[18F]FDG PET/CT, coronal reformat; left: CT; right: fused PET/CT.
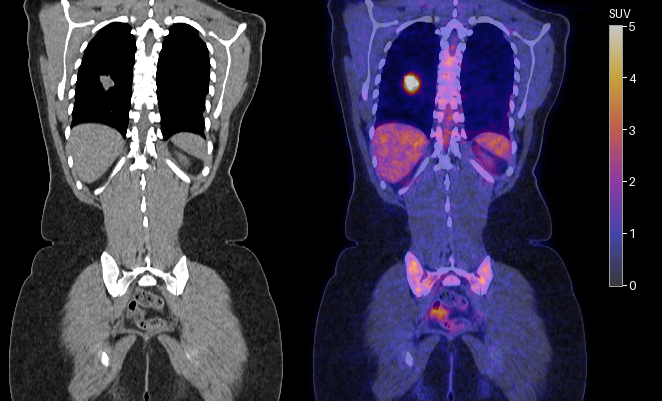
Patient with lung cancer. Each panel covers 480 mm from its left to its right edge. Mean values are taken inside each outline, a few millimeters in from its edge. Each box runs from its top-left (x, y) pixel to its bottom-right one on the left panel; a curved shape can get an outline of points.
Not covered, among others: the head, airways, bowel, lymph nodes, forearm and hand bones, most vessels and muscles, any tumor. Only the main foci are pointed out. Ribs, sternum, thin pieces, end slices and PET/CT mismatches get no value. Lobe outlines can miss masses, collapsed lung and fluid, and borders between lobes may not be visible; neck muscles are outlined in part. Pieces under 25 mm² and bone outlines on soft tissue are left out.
The plane lies in the back part of the trunk.
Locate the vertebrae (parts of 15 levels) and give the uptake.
At (149, 0) to (153, 5) and (148, 9) to (151, 16) and (130, 17) to (134, 21) and (164, 17) to (170, 23) and (139, 19) to (160, 31) and (137, 28) to (145, 36) and (154, 30) to (161, 36) and (138, 41) to (144, 55) and (150, 43) to (156, 57) and (135, 56) to (154, 70) and (133, 69) to (152, 83) and (133, 84) to (153, 96) and (134, 97) to (152, 110) and (133, 112) to (139, 123) and (149, 112) to (154, 123) and (132, 127) to (136, 140) and (146, 127) to (154, 153) and (127, 144) to (147, 168) and (151, 144) to (156, 156) and (129, 165) to (132, 170) and (141, 174) to (144, 186) and (141, 197) to (144, 211) and (143, 217) to (146, 226); mean SUV 1.8.
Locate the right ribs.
At (115, 17) to (126, 21) and (92, 22) to (107, 33) and (132, 30) to (134, 33) and (136, 41) to (139, 48) and (80, 43) to (86, 51) and (135, 52) to (136, 57) and (75, 60) to (79, 68) and (71, 75) to (76, 85) and (68, 90) to (73, 96) and (131, 97) to (132, 102) and (68, 105) to (72, 115) and (129, 111) to (132, 117) and (65, 127) to (69, 140) and (126, 129) to (130, 136) and (68, 157) to (71, 166) and (114, 157) to (123, 171) and (77, 182) to (79, 188) and (95, 187) to (101, 192).
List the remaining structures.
Left iliac bone: (173, 255) to (187, 293); mean SUV 2.3
Right ischium: (101, 352) to (108, 364)
Upper lobe of the left lung: (162, 22) to (209, 66); mean SUV 0.7
Liver: (70, 124) to (123, 183); mean SUV 2.4
Right scapula: outline (62, 0) (67, 2) (67, 14) (71, 21) (89, 22) (91, 19) (94, 21) (85, 23) (80, 27) (73, 27) (69, 34) (64, 54) (64, 87) (62, 98) (59, 98) (58, 86) (63, 76) (63, 54) (69, 29); mean SUV 0.8
Left ribs: outline (176, 17) (183, 17) (188, 21) (196, 22) (203, 30) (203, 35) (201, 31) (199, 31) (196, 27) (194, 27) (190, 23) (187, 23) (186, 21) (173, 21) and (162, 30) to (167, 35) and (207, 43) to (212, 53) and (157, 43) to (161, 51) and (155, 56) to (157, 63) and (210, 58) to (215, 68) and (210, 73) to (215, 81) and (153, 81) to (155, 89) and (209, 86) to (213, 95) and (154, 94) to (156, 104) and (205, 101) to (209, 111) and (155, 112) to (159, 121) and (205, 118) to (209, 130) and (156, 129) to (161, 138) and (208, 142) to (211, 153) and outline (167, 159) (173, 165) (175, 165) (179, 171) (183, 172) (184, 175) (189, 178) (189, 181) (185, 181) (184, 179) (182, 179) (171, 168) (169, 163) (167, 162) and (202, 167) to (207, 175)
Left gluteus maximus: (162, 264) to (237, 400); mean SUV 0.6
Lower lobe of the left lung: (155, 49) to (209, 138); mean SUV 0.9
Sacrum: outline (145, 257) (149, 260) (148, 265) (150, 268) (156, 268) (163, 274) (169, 274) (175, 279) (175, 293) (167, 288) (162, 276) (152, 273) (149, 269) (143, 269) (129, 281) (125, 291) (120, 295) (118, 279) (124, 276) (123, 270) (124, 272) (132, 272) (134, 268) (145, 268) (147, 265) and (138, 275) to (154, 284); mean SUV 2.2
Lower lobe of the right lung: (71, 45) to (135, 138); mean SUV 0.7
Left scapula: outline (240, 24) (244, 24) (244, 29) (228, 47) (229, 65) (221, 106) (219, 113) (214, 117) (213, 114) (223, 89) (228, 58) (226, 47) (217, 38) (209, 36) (209, 34) (218, 36) (223, 41) (228, 41) (235, 35)
Upper lobe of the right lung: (84, 22) to (135, 57); mean SUV 0.7
Right gluteus maximus: (65, 262) to (112, 400) and (108, 341) to (128, 372); mean SUV 0.7
Left paraspinal muscles: (146, 157) to (184, 269) and (154, 2) to (170, 23); mean SUV 0.8
Right paraspinal muscles: (102, 169) to (144, 269) and (127, 2) to (147, 23); mean SUV 0.8
Spleen: (171, 133) to (206, 158); mean SUV 2.6
Right iliac bone: (101, 251) to (118, 295); mean SUV 2.5
There is a focus of increased uptake in the right lung field, in or next to the lower lobe of the right lung (peak above the display maximum of SUV 5), at (99, 73) to (115, 93).